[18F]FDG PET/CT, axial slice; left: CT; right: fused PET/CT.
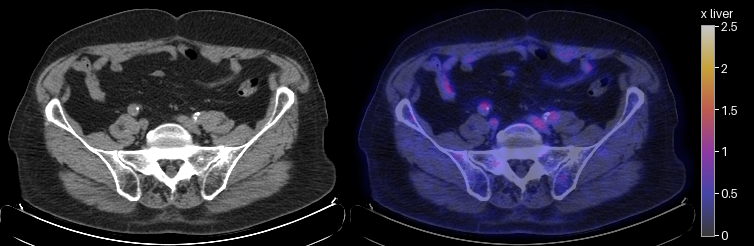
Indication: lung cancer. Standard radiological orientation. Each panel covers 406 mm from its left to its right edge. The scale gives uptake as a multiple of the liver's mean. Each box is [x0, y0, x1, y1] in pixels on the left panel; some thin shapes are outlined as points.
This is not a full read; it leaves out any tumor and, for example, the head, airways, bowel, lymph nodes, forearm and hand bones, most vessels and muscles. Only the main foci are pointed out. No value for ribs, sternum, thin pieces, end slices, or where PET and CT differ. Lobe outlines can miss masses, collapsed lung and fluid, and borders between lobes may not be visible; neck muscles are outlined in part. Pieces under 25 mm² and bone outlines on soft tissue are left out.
Pelvic level.
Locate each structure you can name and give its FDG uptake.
| Structure | Location | Uptake |
|---|---|---|
| left iliac artery | [192, 112, 204, 122] | - |
| right iliac artery | [128, 104, 138, 115] | - |
| left iliac vein | [177, 115, 199, 132] | - |
| right iliac vein | [139, 119, 147, 129] | - |
| left deep back muscles | [177, 183, 199, 207] | mean uptake 0.3 times the liver's |
| right deep back muscles | [142, 182, 166, 207] | mean uptake 0.3 times the liver's |
| left gluteus maximus | [215, 162, 287, 209] | mean uptake 0.3 times the liver's |
| right gluteus maximus | [59, 172, 121, 211] | mean uptake 0.3 times the liver's |
| left gluteus medius | outline 292,107 296,111 296,128 290,144 249,175 234,179 233,172 243,157 280,123 | mean uptake 0.3 times the liver's |
| right gluteus medius | [45, 124, 111, 184] | mean uptake 0.3 times the liver's |
| left iliopsoas | outline 272,97 274,104 268,121 251,136 236,144 223,143 202,126 203,117 210,112 225,115 231,121 231,131 240,126 252,126 264,115 | mean uptake 0.3 times the liver's |
| right iliopsoas | [84, 116, 137, 149] | mean uptake 0.3 times the liver's |
| left ilium | outline 282,87 292,92 293,102 242,153 231,169 224,188 211,199 204,198 201,193 203,181 210,168 221,158 224,148 241,146 262,130 274,112 277,91 | mean uptake 0.4 times the liver's |
| right ilium | outline 53,99 58,101 65,119 75,131 97,149 116,151 119,161 135,174 139,189 136,200 130,200 118,192 113,174 97,154 69,131 48,119 45,110 | mean uptake 0.5 times the liver's |
| sacrum | [118, 145, 223, 191] | mean uptake 0.4 times the liver's |
| vertebra | [147, 124, 190, 141] | mean uptake 0.5 times the liver's |